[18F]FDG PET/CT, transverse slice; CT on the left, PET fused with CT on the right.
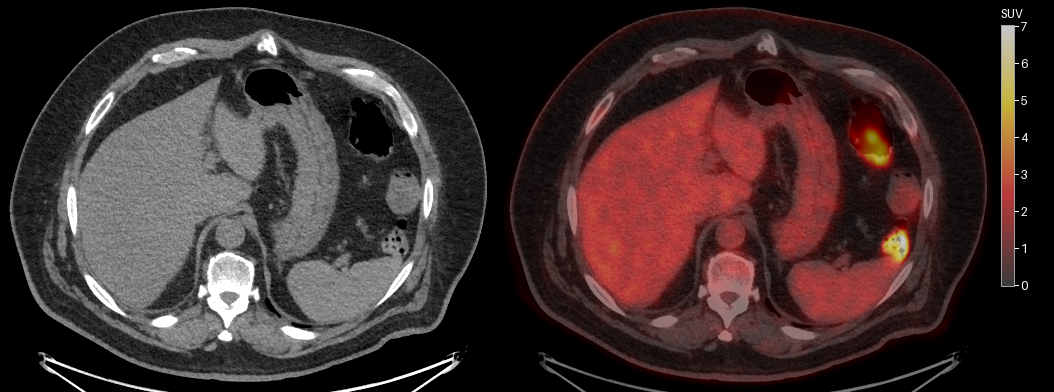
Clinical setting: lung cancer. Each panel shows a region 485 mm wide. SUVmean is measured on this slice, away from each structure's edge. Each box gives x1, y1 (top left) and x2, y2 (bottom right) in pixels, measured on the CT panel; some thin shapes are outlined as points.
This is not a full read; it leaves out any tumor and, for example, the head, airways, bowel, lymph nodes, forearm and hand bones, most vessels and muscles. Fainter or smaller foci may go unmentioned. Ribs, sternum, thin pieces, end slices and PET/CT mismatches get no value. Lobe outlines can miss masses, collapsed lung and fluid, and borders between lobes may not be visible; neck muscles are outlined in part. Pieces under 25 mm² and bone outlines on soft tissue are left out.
The slice passes through the abdomen.
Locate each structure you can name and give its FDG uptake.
Liver, x1=77 y1=78 x2=267 y2=306, mean SUV 2.2. Spleen x1=287 y1=256 x2=401 y2=323: mean SUV 1.8. Stomach with its contents, x1=244 y1=65 x2=340 y2=258, mean SUV 1.4. Aorta x1=216 y1=219 x2=244 y2=248: mean SUV 1.6. IVC: x1=197 y1=204 x2=216 y2=220. Portal or splenic vein: x1=205 y1=150 x2=218 y2=169 and x1=338 y1=256 x2=346 y2=264. Left paraspinal muscles, x1=233 y1=315 x2=289 y2=352, mean SUV 0.6. Right paraspinal muscles x1=162 y1=312 x2=220 y2=346: mean SUV 0.6. The vertebrae (parts of three levels) are at x1=207 y1=253 x2=253 y2=305 and outline 209,302 227,311 244,305 246,308 237,313 226,325 220,314 210,307 and x1=220 y1=332 x2=230 y2=340, mean SUV 1.6. Right ribs: outline 110,93 109,105 86,134 91,115 99,103 and x1=68 y1=189 x2=76 y2=235 and outline 87,277 125,315 107,306 93,292 and x1=199 y1=287 x2=207 y2=296 and x1=154 y1=316 x2=176 y2=326. Left ribs: x1=404 y1=121 x2=416 y2=136 and x1=424 y1=182 x2=431 y2=217 and x1=378 y1=266 x2=410 y2=304 and x1=251 y1=290 x2=258 y2=299 and x1=281 y1=327 x2=311 y2=338.
There is increased uptake outside the named organs at x1=367 y1=131 x2=387 y2=164 (SUV up to 5.8 here). Uptake is also increased at x1=384 y1=231 x2=407 y2=260 (peak above the display maximum of SUV 7).